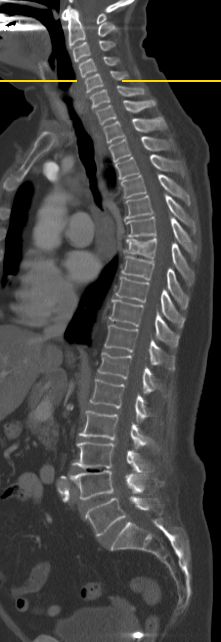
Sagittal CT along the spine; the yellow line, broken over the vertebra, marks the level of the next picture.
The slice is at C5.
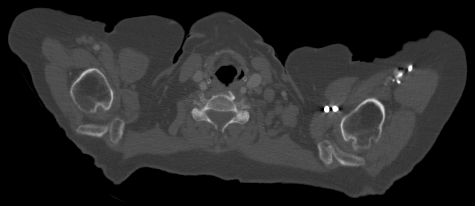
Transverse CT slice, bone window.
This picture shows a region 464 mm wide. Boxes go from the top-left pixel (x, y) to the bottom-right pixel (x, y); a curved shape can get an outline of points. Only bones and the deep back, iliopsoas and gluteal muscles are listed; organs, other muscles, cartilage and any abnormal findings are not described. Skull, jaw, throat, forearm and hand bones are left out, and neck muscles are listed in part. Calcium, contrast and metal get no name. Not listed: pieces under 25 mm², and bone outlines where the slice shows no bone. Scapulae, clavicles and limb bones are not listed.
[{"structure": "C5", "location": "(193, 92) to (248, 111) and (192, 109) to (209, 122) and (230, 112) to (248, 123)"}, {"structure": "left paraspinal muscles (part)", "location": "(227, 126) to (248, 146)"}, {"structure": "right paraspinal muscles (part)", "location": "(184, 124) to (206, 142)"}]